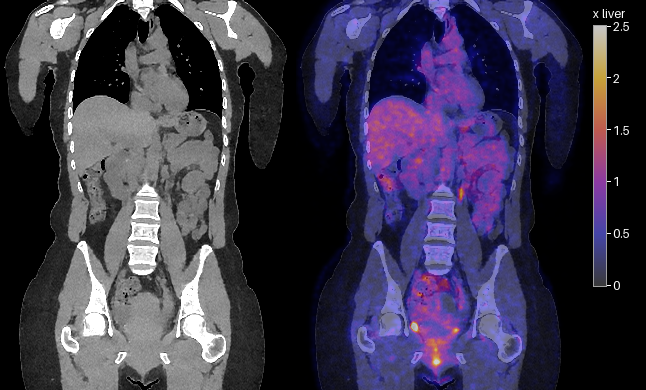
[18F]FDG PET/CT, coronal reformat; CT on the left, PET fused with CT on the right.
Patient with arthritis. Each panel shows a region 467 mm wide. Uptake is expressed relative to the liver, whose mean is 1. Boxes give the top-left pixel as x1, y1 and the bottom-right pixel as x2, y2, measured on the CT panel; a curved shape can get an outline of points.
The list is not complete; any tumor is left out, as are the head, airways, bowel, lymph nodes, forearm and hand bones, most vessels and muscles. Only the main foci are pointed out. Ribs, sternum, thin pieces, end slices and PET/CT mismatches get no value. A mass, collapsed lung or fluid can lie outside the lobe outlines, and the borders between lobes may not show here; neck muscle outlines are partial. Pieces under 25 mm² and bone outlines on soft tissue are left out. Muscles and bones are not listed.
The plane lies in the middle of the trunk.
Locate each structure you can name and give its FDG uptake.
[{"structure": "liver", "location": "x1=73 y1=94 x2=159 y2=174 and x1=161 y1=116 x2=171 y2=123", "uptake": "here 1.0 times the whole liver's mean"}, {"structure": "left lower lobe", "location": "x1=188 y1=101 x2=221 y2=115"}, {"structure": "right lower lobe", "location": "outline 93,91 107,91 112,94 127,95 127,100 119,100 115,96 106,93 93,93 84,96 78,101 73,109 73,101"}, {"structure": "right middle lobe", "location": "x1=72 y1=70 x2=129 y2=100", "uptake": "mean uptake 0.2 times the liver's"}, {"structure": "left upper lobe", "location": "x1=155 y1=4 x2=221 y2=104", "uptake": "mean uptake 0.2 times the liver's"}, {"structure": "right upper lobe", "location": "x1=75 y1=4 x2=138 y2=74", "uptake": "mean uptake 0.2 times the liver's"}, {"structure": "pancreas", "location": "x1=166 y1=132 x2=185 y2=149", "uptake": "mean uptake 0.8 times the liver's"}, {"structure": "stomach", "location": "x1=164 y1=111 x2=205 y2=135", "uptake": "mean uptake 0.6 times the liver's"}, {"structure": "myocardium", "location": "outline 172,77 177,77 188,92 188,103 181,110 167,110 163,106 163,104 176,106 182,99 180,89 173,83"}, {"structure": "left atrium", "location": "x1=141 y1=69 x2=171 y2=103", "uptake": "mean uptake 0.9 times the liver's"}, {"structure": "right atrium", "location": "x1=131 y1=89 x2=151 y2=108", "uptake": "mean uptake 0.8 times the liver's"}, {"structure": "left ventricle", "location": "x1=163 y1=82 x2=181 y2=105", "uptake": "mean uptake 0.7 times the liver's"}, {"structure": "aorta", "location": "x1=147 y1=136 x2=160 y2=179 and x1=147 y1=34 x2=167 y2=48", "uptake": "mean uptake 0.8 times the liver's"}, {"structure": "left iliac vein", "location": "x1=161 y1=276 x2=165 y2=283"}, {"structure": "right iliac vein", "location": "x1=122 y1=270 x2=125 y2=275"}, {"structure": "inferior vena cava", "location": "x1=126 y1=142 x2=143 y2=188 and x1=131 y1=101 x2=150 y2=118", "uptake": "mean uptake 0.7 times the liver's"}, {"structure": "pulmonary artery", "location": "x1=138 y1=47 x2=168 y2=64", "uptake": "mean uptake 0.8 times the liver's"}]
Further areas of uptake in the abdomen or pelvis: x1=115 y1=322 x2=121 y2=330 and x1=137 y1=357 x2=143 y2=364; highest among them: peak above 2.5 times the liver's mean, the top of the scale.